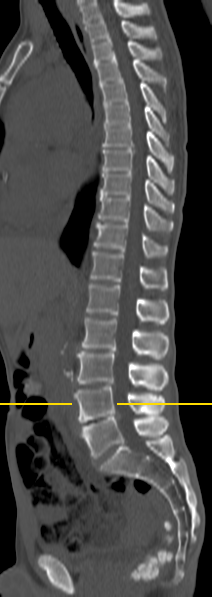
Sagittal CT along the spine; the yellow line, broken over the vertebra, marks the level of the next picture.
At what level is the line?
Level: L4.
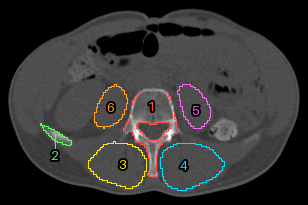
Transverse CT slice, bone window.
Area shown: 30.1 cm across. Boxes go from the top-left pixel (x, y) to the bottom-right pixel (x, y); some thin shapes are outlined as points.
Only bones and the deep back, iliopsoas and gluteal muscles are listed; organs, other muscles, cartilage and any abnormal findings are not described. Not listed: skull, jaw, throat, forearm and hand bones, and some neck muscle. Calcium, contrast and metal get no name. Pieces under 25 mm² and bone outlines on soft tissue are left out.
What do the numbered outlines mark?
1: L4 vertebra
2: right ilium
3: right deep back muscles
4: left deep back muscles
5: left psoas
6: right psoas
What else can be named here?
Left ilium: (249, 132) to (260, 139)